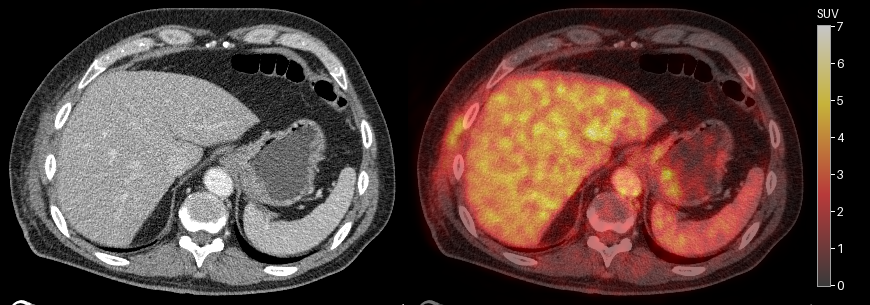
[18F]FDG PET/CT, axial view; CT on the left, PET fused with CT on the right.
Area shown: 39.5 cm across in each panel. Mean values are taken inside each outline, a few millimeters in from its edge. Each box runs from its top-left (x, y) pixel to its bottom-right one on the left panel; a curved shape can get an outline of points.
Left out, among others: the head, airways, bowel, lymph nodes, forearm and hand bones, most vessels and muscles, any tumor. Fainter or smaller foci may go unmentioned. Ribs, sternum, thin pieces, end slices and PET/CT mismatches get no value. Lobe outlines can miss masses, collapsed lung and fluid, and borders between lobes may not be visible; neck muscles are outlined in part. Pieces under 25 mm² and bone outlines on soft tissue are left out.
Level of the lung bases and upper abdomen.
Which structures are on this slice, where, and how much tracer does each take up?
| Structure | Location | Uptake |
|---|---|---|
| liver | (57, 70) to (257, 246) | SUVmean 3.7 |
| left lower lobe | outline (235, 227) (240, 237) (254, 250) (274, 258) (294, 260) (286, 263) (266, 263) (251, 257) (238, 241) | - |
| spleen | (243, 167) to (356, 255) | SUVmean 2.6 |
| stomach | (223, 119) to (323, 204) | SUVmean 1.9; in or next to it: peak SUV 5.5 in this picture |
| aorta | (203, 168) to (233, 197) | SUVmean 3.5 |
| inferior vena cava | (166, 154) to (190, 175) | SUVmean 3.2 |
| left deep back muscles | (206, 253) to (259, 281) | SUVmean 1.3 |
| right deep back muscles | (140, 248) to (193, 274) | SUVmean 1.2 |
| vertebra | (180, 211) to (223, 232) and outline (180, 241) (193, 242) (200, 248) (218, 242) (223, 246) (220, 250) (209, 252) (198, 266) (194, 253) (181, 246) | - |
| right ribs | (78, 61) to (103, 87) and (55, 104) to (69, 127) and (46, 154) to (54, 178) and (52, 207) to (68, 237) and (97, 253) to (128, 264) | - |
| left ribs | (332, 68) to (347, 89) and (361, 121) to (371, 146) and (358, 171) to (367, 193) and (332, 222) to (350, 247) and (264, 267) to (296, 275) | - |